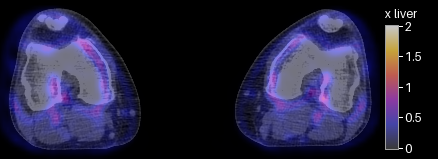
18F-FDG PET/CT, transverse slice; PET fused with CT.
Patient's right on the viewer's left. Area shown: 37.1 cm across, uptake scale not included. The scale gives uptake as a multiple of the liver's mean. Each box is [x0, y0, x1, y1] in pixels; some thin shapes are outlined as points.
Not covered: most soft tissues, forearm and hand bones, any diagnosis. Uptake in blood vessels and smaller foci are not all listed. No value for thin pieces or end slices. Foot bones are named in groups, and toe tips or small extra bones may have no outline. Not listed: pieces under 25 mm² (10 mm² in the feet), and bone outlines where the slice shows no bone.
Knee region.
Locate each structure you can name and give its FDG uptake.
The left femur is at [266, 35, 359, 111], mean uptake 0.2 times the liver's. Right femur [21, 37, 113, 110]: mean uptake 0.2 times the liver's. The left patella is at [318, 15, 344, 32], mean uptake 0.2 times the liver's. The right patella is at [38, 15, 67, 30].